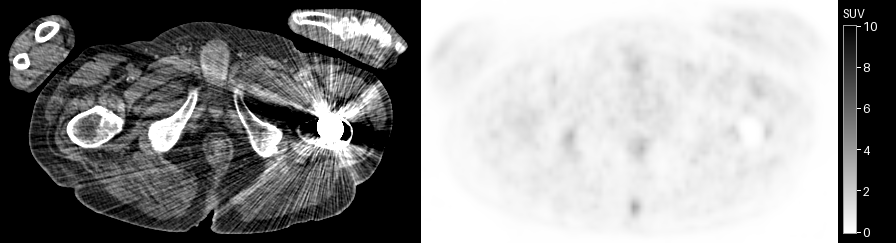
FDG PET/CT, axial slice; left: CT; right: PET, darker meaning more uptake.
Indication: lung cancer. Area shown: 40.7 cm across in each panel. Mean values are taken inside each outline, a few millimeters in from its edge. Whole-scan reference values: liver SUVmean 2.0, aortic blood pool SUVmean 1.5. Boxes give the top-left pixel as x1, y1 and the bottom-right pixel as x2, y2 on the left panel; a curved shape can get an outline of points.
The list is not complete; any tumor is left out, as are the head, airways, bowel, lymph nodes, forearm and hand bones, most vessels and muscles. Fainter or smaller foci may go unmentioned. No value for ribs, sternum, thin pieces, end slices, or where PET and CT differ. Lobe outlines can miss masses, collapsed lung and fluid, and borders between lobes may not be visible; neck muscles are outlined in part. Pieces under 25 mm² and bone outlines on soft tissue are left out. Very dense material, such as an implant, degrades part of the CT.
The slice passes through the pelvis.
Left gluteus maximus, x1=240 y1=162 x2=328 y2=218, SUVmean 0.6. Right gluteus maximus, x1=92 y1=158 x2=192 y2=215, SUVmean 0.7. Right iliopsoas: x1=103 y1=95 x2=114 y2=104. Left inferior pubic (ischiopubic) ramus and ischium outline 235,88 250,113 280,131 276,152 268,157 258,154 250,143 233,100: SUVmean 0.6. Right inferior pubic (ischiopubic) ramus and ischium x1=149 y1=90 x2=197 y2=152: SUVmean 0.7. Left femur x1=316 y1=110 x2=347 y2=151: SUVmean 0.2. The right femur is at x1=67 y1=106 x2=122 y2=147, SUVmean 1.1.